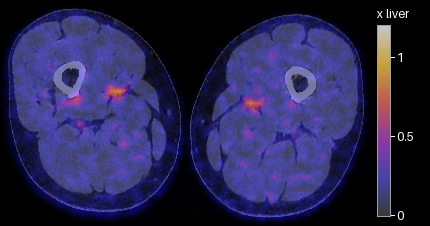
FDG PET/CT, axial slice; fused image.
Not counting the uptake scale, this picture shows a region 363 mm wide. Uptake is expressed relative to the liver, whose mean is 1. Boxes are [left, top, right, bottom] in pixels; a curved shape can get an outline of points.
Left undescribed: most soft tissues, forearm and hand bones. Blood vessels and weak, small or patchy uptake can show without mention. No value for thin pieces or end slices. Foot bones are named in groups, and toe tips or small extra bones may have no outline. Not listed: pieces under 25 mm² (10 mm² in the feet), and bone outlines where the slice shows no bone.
The slice passes through the thighs.
Anatomy and uptake:
- Left femur: [285, 65, 316, 101]; mean uptake 0.1 times the liver's
- Right femur: [53, 59, 86, 96]; mean uptake 0.1 times the liver's